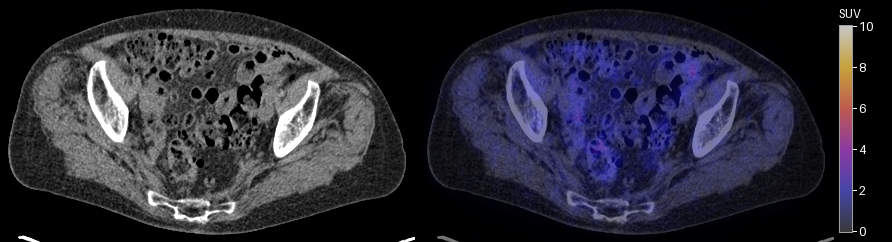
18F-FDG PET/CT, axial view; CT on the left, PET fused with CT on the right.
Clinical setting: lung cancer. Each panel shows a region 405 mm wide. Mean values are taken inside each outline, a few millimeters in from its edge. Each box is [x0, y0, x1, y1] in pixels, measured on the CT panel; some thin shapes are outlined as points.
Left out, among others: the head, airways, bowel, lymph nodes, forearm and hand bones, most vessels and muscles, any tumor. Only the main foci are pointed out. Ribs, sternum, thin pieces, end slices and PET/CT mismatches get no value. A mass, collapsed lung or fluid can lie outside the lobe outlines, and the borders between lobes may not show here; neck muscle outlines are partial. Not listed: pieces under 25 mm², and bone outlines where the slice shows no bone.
The slice passes through the pelvis.
Anatomy and uptake:
- Left iliac artery: [266, 87, 275, 97]
- Right iliac artery: [142, 84, 148, 93]
- Left external iliac vein: [259, 98, 272, 120]
- Right iliac vein: [140, 94, 153, 111]
- Left gluteus maximus: [240, 154, 355, 210]; SUVmean 0.7
- Right gluteus maximus: outline 54,132 76,135 124,167 141,184 147,205 132,202 105,183 74,173 52,143; SUVmean 0.7
- Left gluteus medius: [294, 94, 370, 157]; SUVmean 0.8
- Right gluteus medius: outline 51,67 58,70 62,99 101,140 88,133 51,131 45,125 37,108 36,87 43,72; SUVmean 0.8
- Left gluteus minimus: outline 333,87 342,90 342,100 335,117 316,136 303,143 322,114 326,92; SUVmean 0.5
- Right gluteus minimus: [65, 64, 99, 128]; SUVmean 0.5
- Left iliopsoas: outline 317,67 329,70 329,79 321,82 310,80 292,106 277,111 273,103 274,92; SUVmean 1.0
- Right iliopsoas: outline 88,49 107,55 136,80 138,91 135,96 122,99 109,79 105,63 83,56; SUVmean 1.3
- Left ilium: [274, 81, 319, 156]; SUVmean 1.0
- Right ilium: [88, 61, 127, 142]; SUVmean 1.1
- Sacrum: [148, 191, 235, 222]; SUVmean 0.7